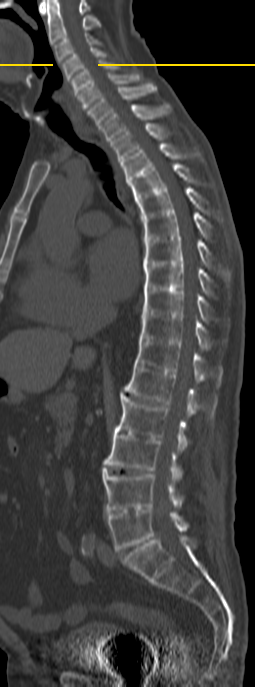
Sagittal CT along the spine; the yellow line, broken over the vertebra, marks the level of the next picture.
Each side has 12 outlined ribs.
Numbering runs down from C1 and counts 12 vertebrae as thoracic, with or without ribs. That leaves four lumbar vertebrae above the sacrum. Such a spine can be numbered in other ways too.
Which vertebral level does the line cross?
The line runs through the body of C4.
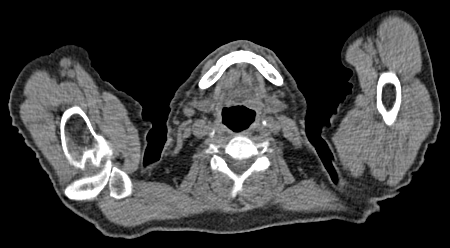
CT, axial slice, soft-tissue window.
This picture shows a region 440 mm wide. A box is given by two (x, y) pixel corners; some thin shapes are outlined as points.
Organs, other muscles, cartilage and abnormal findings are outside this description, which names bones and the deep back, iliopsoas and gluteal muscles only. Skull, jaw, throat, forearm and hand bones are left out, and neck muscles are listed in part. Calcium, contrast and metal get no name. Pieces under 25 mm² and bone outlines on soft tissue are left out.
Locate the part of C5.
Outline (214, 154) (236, 176) (249, 170) (259, 156) (267, 156) (269, 164) (264, 169) (251, 170) (233, 195) (234, 179) (229, 173) (211, 167).
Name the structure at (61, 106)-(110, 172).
Right humerus.
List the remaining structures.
Left humerus: (377, 70)-(400, 125)
C4 vertebra: (206, 138)-(270, 157)
Right clavicle: (109, 167)-(132, 197)
Right scapula: (66, 153)-(112, 200)
Left deep back muscles (part): (248, 181)-(267, 200)